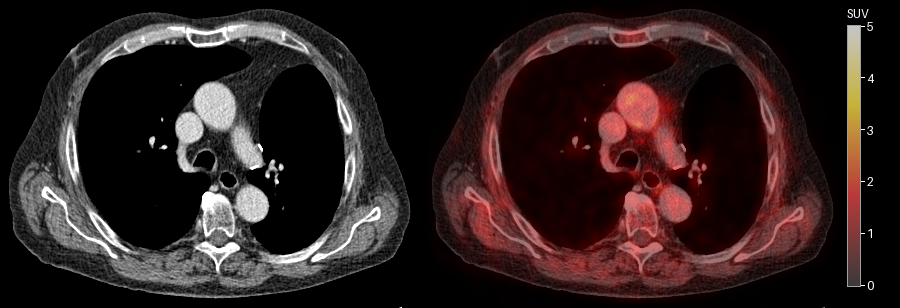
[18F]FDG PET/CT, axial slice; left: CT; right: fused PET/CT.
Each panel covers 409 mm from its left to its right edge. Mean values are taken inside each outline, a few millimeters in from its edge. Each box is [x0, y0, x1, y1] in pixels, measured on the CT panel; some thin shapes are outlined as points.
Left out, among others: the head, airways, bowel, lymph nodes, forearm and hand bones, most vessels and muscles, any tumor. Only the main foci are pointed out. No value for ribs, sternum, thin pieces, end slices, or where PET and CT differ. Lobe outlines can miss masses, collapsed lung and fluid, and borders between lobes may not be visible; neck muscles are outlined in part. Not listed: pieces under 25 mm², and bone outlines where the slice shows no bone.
Thoracic level.
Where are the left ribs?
At [293, 39, 308, 54] and [338, 96, 351, 134] and [344, 155, 354, 191] and outline 323,238 322,243 305,258 299,258 292,262 272,260 272,256 275,258 276,256 295,255 299,252 305,252 316,243 320,243.
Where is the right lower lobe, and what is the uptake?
At [89, 175, 208, 248]; SUVmean 0.3.
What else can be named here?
Right ribs: [102, 52, 111, 63] and [67, 126, 78, 181] and outline 90,212 97,215 114,233 117,242 129,251 113,245 108,238 105,238 93,222
Left upper lobe: [249, 66, 343, 232]; SUVmean 0.2
Left scapula: outline 376,207 380,210 379,217 361,222 343,247 320,259 312,259 317,253 331,252 341,246 348,239 352,227
Left lower lobe: [252, 218, 329, 252]; SUVmean 0.4
Left deep back muscles: [224, 253, 260, 277]; SUVmean 0.9
Sternum: [186, 28, 229, 46]
Pulmonary artery: [233, 129, 260, 166]
Aorta: [195, 82, 235, 129] and [236, 184, 268, 222]; SUVmean 1.6
Right deep back muscles: [173, 253, 212, 274]; SUVmean 1.0
Vertebra: [202, 194, 234, 235] and outline 204,241 218,249 234,243 238,249 222,258 216,267 215,261 208,252 195,248 196,244; SUVmean 1.3
Right upper lobe: [79, 45, 249, 192]; SUVmean 0.3
Right scapula: outline 44,187 49,188 65,203 67,217 75,227 84,235 104,242 115,257 101,244 80,234 68,222 63,206 42,195